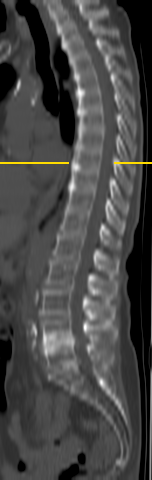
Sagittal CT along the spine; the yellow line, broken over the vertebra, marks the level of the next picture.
The slice is at T9.
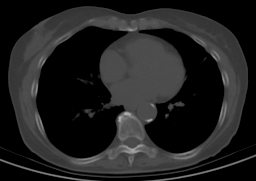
Axial CT, bone window.
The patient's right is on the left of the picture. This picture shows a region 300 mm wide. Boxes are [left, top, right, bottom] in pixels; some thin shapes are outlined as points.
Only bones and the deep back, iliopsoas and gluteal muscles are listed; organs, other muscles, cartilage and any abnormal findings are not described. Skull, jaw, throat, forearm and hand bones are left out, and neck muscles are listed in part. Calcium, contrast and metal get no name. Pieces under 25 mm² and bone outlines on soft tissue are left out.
The part of T8 is at [128, 155, 133, 163]. T9: [118, 113, 144, 140] and [108, 144, 155, 159]. Left rib 5 at [193, 37, 205, 46]. Left rib 6 at [212, 51, 219, 61]. Left rib 7: [222, 72, 228, 87]. Left rib 8: [218, 103, 226, 125]. The left rib 9 is at [169, 148, 199, 159]. Right rib 5 at [54, 34, 69, 44]. The right rib 6 is at [38, 56, 45, 68]. Right rib 7 at [31, 81, 36, 97]. The right rib 8 is at [35, 112, 44, 137]. Right rib 9 at [73, 149, 110, 163]. The sternum is at [120, 21, 138, 30]. Left paraspinal muscles: [134, 155, 164, 167]. The right paraspinal muscles are at [102, 156, 126, 167].